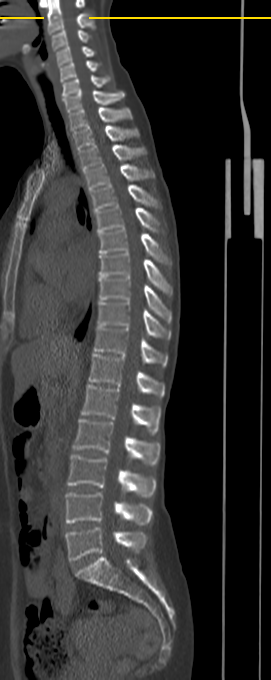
The yellow line on this side view shows where the following axial slice lies.
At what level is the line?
Level: C2.
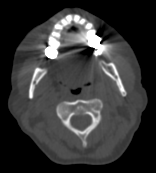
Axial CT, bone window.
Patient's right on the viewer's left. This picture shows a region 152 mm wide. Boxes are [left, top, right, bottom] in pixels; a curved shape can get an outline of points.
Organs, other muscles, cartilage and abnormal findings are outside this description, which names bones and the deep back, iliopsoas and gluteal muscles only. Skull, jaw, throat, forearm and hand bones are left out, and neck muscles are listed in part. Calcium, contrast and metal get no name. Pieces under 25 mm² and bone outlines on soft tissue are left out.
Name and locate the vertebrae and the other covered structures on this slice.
C2: [56, 99, 103, 146]